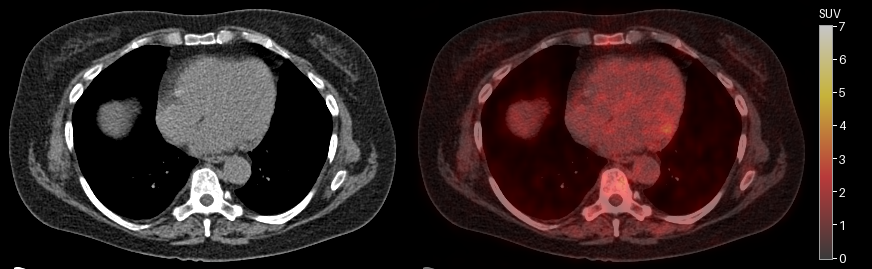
[18F]FDG PET/CT, axial slice; CT on the left, PET fused with CT on the right.
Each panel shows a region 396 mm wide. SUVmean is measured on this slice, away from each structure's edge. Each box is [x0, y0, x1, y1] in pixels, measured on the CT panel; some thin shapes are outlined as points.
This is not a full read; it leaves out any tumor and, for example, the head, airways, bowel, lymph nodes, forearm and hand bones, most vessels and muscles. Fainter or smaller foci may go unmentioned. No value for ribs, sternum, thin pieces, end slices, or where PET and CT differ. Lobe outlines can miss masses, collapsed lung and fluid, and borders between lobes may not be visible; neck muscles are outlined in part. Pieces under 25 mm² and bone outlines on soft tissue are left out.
Lower chest and upper abdomen.
Outlined structures:
Liver: [100, 105, 126, 133]
Lower lobe of the left lung: [235, 110, 331, 213]; mean SUV 0.7
Lower lobe of the right lung: [72, 94, 196, 218]; mean SUV 0.6
Middle lobe of the right lung: [84, 45, 167, 113]; mean SUV 0.5
Upper lobe of the left lung: [271, 60, 327, 127]; mean SUV 0.5
Heart muscle: outline 246,59 260,60 267,65 276,85 276,103 270,126 262,138 251,144 244,144 241,139 257,129 268,99 266,80 257,67 246,66 237,70 223,98 207,112 203,110 224,71; mean SUV 1.8
Left atrium: [189, 119, 240, 153]; mean SUV 1.6
Right atrium: [154, 93, 200, 143]; mean SUV 1.5
Left ventricle: [206, 67, 267, 138]; mean SUV 1.8
Right ventricle: [174, 56, 239, 110]; mean SUV 1.5
Aorta: [223, 156, 251, 184]; mean SUV 1.5
Left paraspinal muscles: [212, 216, 254, 236]; mean SUV 1.1
Right paraspinal muscles: [158, 216, 202, 238]; mean SUV 1.2
Left scapula: [332, 171, 344, 188]
Sternum: [184, 33, 216, 44]
Vertebrae (parts of two levels): [175, 168, 236, 220] and [203, 219, 210, 235]; mean SUV 2.2
Right ribs: [84, 65, 100, 78] and [69, 85, 82, 103] and [66, 124, 73, 150] and outline 81,177 97,201 115,216 129,224 150,226 129,229 112,220 89,198 81,184
Left ribs: [266, 40, 288, 56] and [309, 74, 322, 87] and [326, 96, 337, 115] and [328, 136, 336, 163] and outline 311,193 304,207 282,223 268,223 252,218 279,216 287,213 and [234, 206, 241, 214]